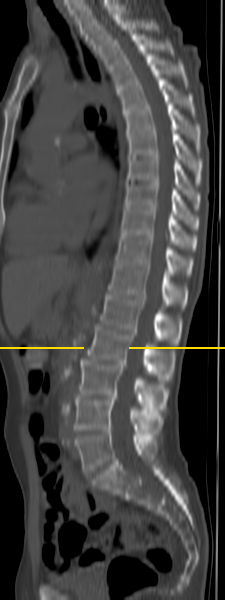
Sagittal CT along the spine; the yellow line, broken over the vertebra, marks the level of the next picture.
The line crosses the L2 vertebral body.
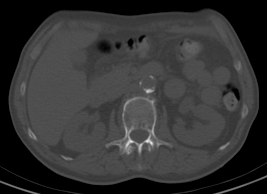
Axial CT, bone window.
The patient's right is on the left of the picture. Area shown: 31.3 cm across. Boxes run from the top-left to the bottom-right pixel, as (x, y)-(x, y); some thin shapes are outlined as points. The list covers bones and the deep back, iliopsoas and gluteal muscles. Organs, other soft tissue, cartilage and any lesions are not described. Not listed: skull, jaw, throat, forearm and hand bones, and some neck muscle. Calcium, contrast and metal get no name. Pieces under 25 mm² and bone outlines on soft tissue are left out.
Labeled structures:
Part of L1: (126, 146)-(133, 153)
L2 vertebra: outline (134, 97) (149, 97) (153, 100) (156, 116) (153, 134) (170, 146) (160, 144) (153, 147) (145, 142) (139, 152) (132, 142) (122, 153) (117, 144) (106, 146) (125, 136) (123, 106)
Left 11th rib: (242, 105)-(247, 116)
Left 12th rib: (220, 143)-(228, 149)
Right 10th rib: (21, 82)-(25, 94)
Right 11th rib: (28, 129)-(35, 139)
Right 12th rib: (62, 156)-(71, 160)
Left deep back muscles: (145, 147)-(204, 173)
Right deep back muscles: (77, 151)-(135, 173)
Left psoas: (158, 112)-(169, 136)
Right psoas: (109, 117)-(119, 137)